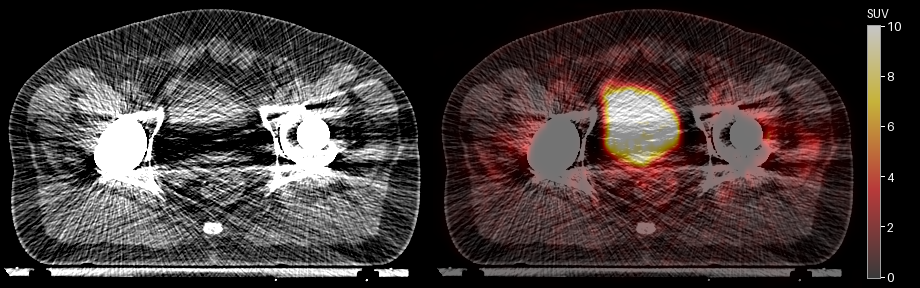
[18F]FDG PET/CT, axial view; CT on the left, PET fused with CT on the right.
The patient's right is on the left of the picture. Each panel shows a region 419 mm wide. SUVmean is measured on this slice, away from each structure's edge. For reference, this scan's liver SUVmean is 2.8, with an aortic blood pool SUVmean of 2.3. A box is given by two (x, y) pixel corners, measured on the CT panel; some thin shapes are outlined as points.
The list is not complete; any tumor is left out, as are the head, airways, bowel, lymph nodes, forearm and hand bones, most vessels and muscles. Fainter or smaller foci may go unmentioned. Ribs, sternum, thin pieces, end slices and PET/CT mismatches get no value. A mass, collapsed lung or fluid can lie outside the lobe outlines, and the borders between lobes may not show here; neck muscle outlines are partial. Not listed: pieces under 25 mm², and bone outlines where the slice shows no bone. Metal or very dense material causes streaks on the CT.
Pelvic level.
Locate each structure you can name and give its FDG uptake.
Structures:
Urinary bladder: (169, 82)-(244, 125); peak above SUV 10, the top of the scale
Left external iliac or femoral artery: (288, 77)-(303, 88)
Right external iliac or femoral artery: (122, 82)-(132, 91)
Left external iliac or femoral vein: (276, 86)-(287, 101)
Right external iliac or femoral vein: (131, 86)-(141, 98)
Left gluteus maximus: (245, 186)-(383, 245); SUVmean 0.6
Right gluteus maximus: (43, 186)-(186, 247); SUVmean 0.7
Left iliopsoas: (308, 74)-(346, 96); SUVmean 0.5
Right iliopsoas: (86, 80)-(121, 105); SUVmean 0.5
Left hip bone: (257, 100)-(335, 193); SUVmean 0.7
Right hip bone: (94, 106)-(164, 195); SUVmean 0.2
Coccyx or lowest sacrum: (203, 222)-(221, 233)
Left femur: (296, 115)-(333, 153); SUVmean 0.1
Right femur: (93, 115)-(150, 174); SUVmean 0.1
Increased uptake in or close to the urinary bladder lies at (169, 84)-(247, 159); peak above SUV 10, the top of the scale.
Further areas of uptake in the abdomen or pelvis: (185, 156)-(222, 167); peak SUV 9.3 in this picture.